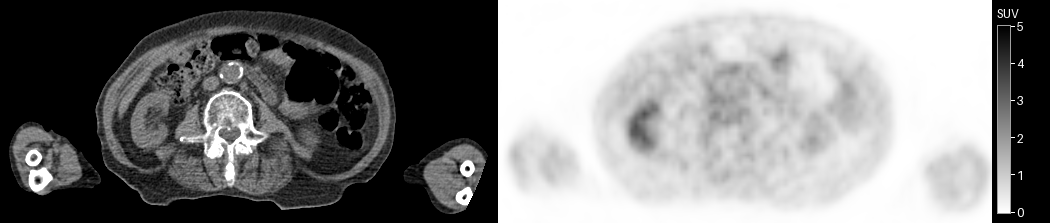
[18F]FDG PET/CT, transverse slice; left: CT; right: PET, darker meaning more uptake.
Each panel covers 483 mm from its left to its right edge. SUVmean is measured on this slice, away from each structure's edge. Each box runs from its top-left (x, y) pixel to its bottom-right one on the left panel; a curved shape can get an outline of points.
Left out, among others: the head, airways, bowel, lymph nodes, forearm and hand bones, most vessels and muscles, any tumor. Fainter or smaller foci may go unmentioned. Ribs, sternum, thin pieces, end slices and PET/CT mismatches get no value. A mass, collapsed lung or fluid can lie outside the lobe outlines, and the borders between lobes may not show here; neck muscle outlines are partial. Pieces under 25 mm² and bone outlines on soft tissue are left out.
The slice passes through the abdomen.
The left kidney is at (303, 130) to (316, 144). Right kidney (130, 91) to (168, 147): mean SUV 2.4. The liver is at (120, 76) to (146, 112). Aorta (220, 62) to (242, 83): mean SUV 1.8. IVC: (203, 76) to (219, 89). Left paraspinal muscles, (240, 144) to (291, 192), mean SUV 0.9. The right paraspinal muscles are at (170, 151) to (223, 189), mean SUV 0.9. Left psoas muscle (260, 102) to (286, 130): mean SUV 0.8. Right psoas muscle, (177, 107) to (200, 137), mean SUV 0.8. Vertebrae (parts of two levels) (180, 91) to (266, 160) and (235, 144) to (246, 153) and (210, 145) to (222, 157) and (226, 164) to (234, 178): mean SUV 1.7.